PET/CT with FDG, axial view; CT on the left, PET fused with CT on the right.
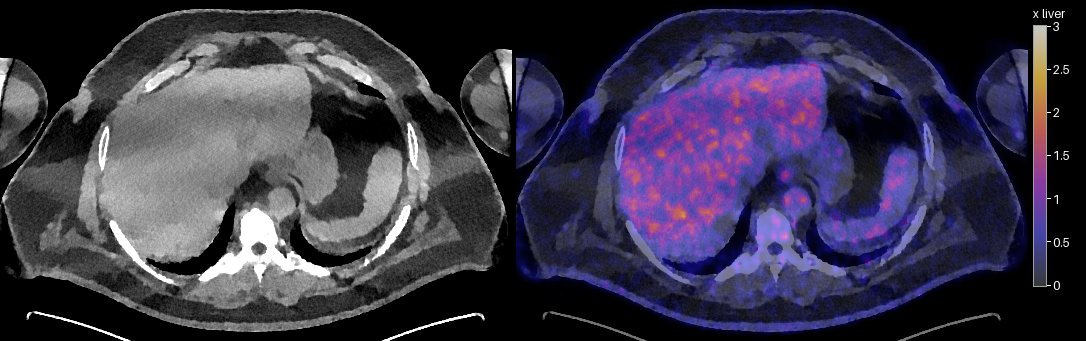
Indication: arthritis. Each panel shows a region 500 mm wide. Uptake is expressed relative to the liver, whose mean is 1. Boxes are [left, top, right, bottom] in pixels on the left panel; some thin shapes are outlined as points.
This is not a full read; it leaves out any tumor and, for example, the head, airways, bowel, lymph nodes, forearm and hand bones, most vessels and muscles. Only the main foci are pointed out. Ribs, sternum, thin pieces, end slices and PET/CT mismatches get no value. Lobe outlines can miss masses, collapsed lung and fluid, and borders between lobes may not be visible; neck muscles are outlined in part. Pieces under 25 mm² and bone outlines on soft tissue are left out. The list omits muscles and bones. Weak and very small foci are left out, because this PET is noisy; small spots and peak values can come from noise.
Level of the lung bases and upper abdomen.
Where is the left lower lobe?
Outline 296,227 316,252 325,255 352,255 370,249 347,263 313,263 302,257 290,240.
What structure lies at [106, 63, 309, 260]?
Liver, here 1.0 times the whole liver's mean.
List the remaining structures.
Stomach: [292, 123, 338, 205]; mean uptake 0.4 times the liver's
Spleen: outline 387,149 400,150 403,155 403,180 397,200 380,225 366,235 343,241 321,241 308,234 305,231 308,218 329,222 361,214 373,158 376,153; mean uptake 0.7 times the liver's
Inferior vena cava: [227, 167, 246, 188]; mean uptake 0.6 times the liver's
Left upper lobe: [359, 83, 380, 94]
Aorta: [267, 187, 295, 217]; mean uptake 0.9 times the liver's
Right lower lobe: outline 230,207 234,209 231,234 214,263 194,274 164,271 156,266 180,264 203,255 219,234